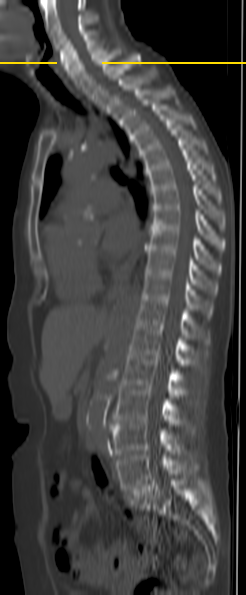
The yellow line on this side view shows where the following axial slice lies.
The slice is at C5.
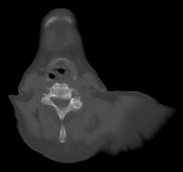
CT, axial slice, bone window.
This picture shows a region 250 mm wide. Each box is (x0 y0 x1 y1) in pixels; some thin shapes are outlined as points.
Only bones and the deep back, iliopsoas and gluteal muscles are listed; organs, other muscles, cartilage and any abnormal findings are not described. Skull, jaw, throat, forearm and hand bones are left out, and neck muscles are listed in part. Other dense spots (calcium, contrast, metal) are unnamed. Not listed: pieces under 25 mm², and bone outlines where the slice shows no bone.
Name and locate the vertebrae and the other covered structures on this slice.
C5 vertebra at (41 84 78 104). Part of C6: outline 77,96 79,97 81,106 68,111 61,119 56,109 53,108 52,103 62,109 69,104 71,100 69,97 74,98. Part of C7: (59 126 65 142). The left deep back muscles (part) are at (67 117 85 136). Right deep back muscles (part): (41 114 55 131).